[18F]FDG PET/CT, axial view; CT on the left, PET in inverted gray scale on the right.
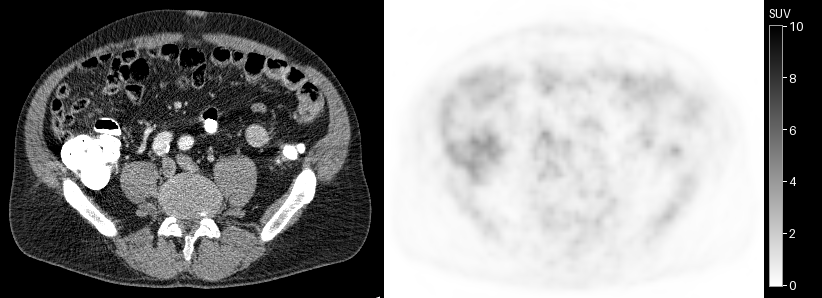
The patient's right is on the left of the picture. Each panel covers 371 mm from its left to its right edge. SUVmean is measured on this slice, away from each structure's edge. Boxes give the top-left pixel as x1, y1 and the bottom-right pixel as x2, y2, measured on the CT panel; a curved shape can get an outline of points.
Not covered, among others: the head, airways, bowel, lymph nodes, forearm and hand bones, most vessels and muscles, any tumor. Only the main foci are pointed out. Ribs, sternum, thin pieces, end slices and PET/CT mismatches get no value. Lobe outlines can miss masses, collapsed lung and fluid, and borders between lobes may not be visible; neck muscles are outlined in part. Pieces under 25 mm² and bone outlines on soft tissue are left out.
Level of the iliac crests.
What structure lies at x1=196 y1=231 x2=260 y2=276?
Left paraspinal muscles, mean SUV 0.6.
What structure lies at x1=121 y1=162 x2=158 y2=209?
Right psoas muscle, mean SUV 0.7.
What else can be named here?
Left common iliac artery: x1=179 y1=136 x2=193 y2=150
Left common iliac vein: x1=177 y1=154 x2=198 y2=172
Right iliac bone: outline 65,179 72,180 90,204 112,222 115,235 100,232 71,206 64,195; mean SUV 1.3
Left psoas muscle: x1=214 y1=157 x2=255 y2=207; mean SUV 0.7
Right common iliac vein: x1=161 y1=157 x2=175 y2=176
Vertebrae (parts of two levels): x1=158 y1=217 x2=175 y2=234 and x1=202 y1=219 x2=219 y2=236 and x1=165 y1=224 x2=180 y2=235 and outline 201,225 206,227 212,236 196,236 193,240 190,258 187,259 184,255 185,237 193,237
Left iliac bone: outline 307,167 315,176 312,198 302,204 272,238 264,241 262,230 284,204 294,182; mean SUV 1.5
Right paraspinal muscles: x1=117 y1=231 x2=180 y2=275; mean SUV 0.6
Right common iliac artery: x1=153 y1=131 x2=172 y2=155; mean SUV 2.2